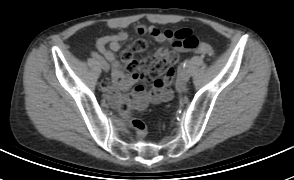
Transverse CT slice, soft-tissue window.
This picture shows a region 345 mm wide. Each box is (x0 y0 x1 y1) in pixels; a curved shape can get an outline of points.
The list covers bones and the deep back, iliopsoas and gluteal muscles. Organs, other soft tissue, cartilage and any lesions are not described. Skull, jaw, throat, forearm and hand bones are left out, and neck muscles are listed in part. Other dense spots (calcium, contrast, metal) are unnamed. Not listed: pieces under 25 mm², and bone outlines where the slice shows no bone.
The slice passes through the pelvis.
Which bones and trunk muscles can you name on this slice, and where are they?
[{"structure": "left iliac bone", "location": "outline 244,35 247,38 235,76 217,94 198,140 188,146 184,127 185,114 197,92 226,66"}, {"structure": "right iliac bone", "location": "outline 52,47 60,51 72,72 92,93 105,116 109,133 104,145 96,142 75,99 59,81"}, {"structure": "sacrum", "location": "outline 182,117 187,147 177,156 169,156 168,149 162,147 159,150 162,158 148,165 135,159 137,151 131,147 126,150 126,159 121,159 108,150 109,120 115,137 128,145 144,142 163,146 180,133 179,119"}, {"structure": "left gluteus maximus", "location": "outline 252,106 256,107 256,112 247,127 204,150 194,152 213,131 237,119"}, {"structure": "right gluteus maximus", "location": "outline 30,108 103,149 115,161 101,159 47,135 34,123"}, {"structure": "left gluteus medius", "location": "outline 258,51 265,55 268,64 262,95 254,104 210,127 211,118 222,100 252,71"}, {"structure": "right gluteus medius", "location": "outline 34,54 38,58 42,80 82,120 84,131 68,127 30,107 26,95 25,69 28,58"}, {"structure": "left gluteus minimus", "location": "outline 248,43 254,44 257,49 249,71 235,87 220,97 220,92 238,72 244,47"}, {"structure": "right gluteus minimus", "location": "outline 42,50 48,53 54,74 73,99 74,106 68,104 47,81 42,69"}, {"structure": "left iliopsoas muscle", "location": "outline 234,37 238,37 238,41 221,70 208,83 198,87 187,71 189,60 198,57 207,68 210,67 225,53"}, {"structure": "right iliopsoas muscle", "location": "outline 56,39 78,60 86,62 94,58 100,62 100,70 92,86 87,86 71,69 60,49 54,44"}]